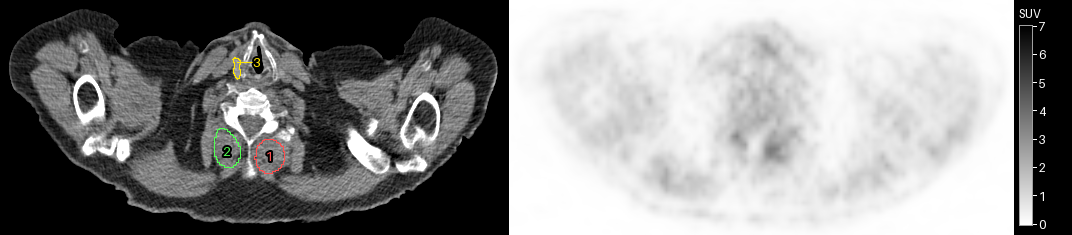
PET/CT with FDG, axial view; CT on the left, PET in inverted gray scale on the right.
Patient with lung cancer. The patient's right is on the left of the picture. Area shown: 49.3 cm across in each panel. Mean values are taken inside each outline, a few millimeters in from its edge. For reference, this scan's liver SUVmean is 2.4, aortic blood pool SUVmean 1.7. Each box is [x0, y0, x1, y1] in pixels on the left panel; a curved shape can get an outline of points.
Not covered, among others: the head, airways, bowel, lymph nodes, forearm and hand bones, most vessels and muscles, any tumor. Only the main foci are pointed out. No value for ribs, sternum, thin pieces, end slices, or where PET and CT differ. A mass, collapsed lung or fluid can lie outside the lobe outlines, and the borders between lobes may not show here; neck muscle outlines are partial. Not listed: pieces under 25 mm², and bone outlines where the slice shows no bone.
Lower neck.
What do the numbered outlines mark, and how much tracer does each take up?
1: left paraspinal muscles (part), mean SUV 1.9 outside the focus
2: right paraspinal muscles (part), mean SUV 1.7
3: right lobe of the thyroid
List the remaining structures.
Left lobe of the thyroid: [278, 69, 283, 77]
Left clavicle: [348, 128, 388, 172]; mean SUV 1.1
Right clavicle: [116, 139, 130, 159]
Left humerus: [400, 92, 439, 150]; mean SUV 0.7
Right humerus: [74, 74, 104, 124]; mean SUV 0.6
Left scapula: [397, 149, 426, 172] and [367, 120, 376, 135]
Right scapula: [83, 128, 116, 154]; mean SUV 1.1
Vertebrae (parts of three levels): [227, 85, 266, 101] and outline 237,99 248,106 263,105 267,100 273,114 282,111 286,114 272,119 276,122 273,130 261,133 268,122 261,114 237,114 244,136 225,121 221,107 222,103 227,103 235,108 and [279, 131, 289, 141] and [248, 168, 253, 175]; mean SUV 1.8
Focal uptake in the left paraspinal muscles, at [258, 146, 268, 155]: SUV up to 3.6 here.